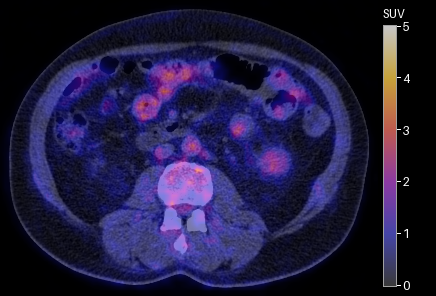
[18F]FDG PET/CT, axial view; fused image.
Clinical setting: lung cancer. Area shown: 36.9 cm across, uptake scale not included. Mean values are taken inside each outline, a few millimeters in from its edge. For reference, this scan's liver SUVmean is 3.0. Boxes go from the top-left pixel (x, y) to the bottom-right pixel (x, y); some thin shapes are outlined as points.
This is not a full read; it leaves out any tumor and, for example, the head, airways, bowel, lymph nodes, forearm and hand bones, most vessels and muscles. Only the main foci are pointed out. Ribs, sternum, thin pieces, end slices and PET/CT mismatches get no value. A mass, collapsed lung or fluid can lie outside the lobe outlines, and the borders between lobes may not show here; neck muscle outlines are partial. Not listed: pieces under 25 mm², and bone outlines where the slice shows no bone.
Abdomen.
On this slice:
Left kidney: (258, 148) to (288, 173)
Aorta: (181, 136) to (200, 155); mean SUV 2.0, below the liver
IVC: (155, 143) to (173, 158); mean SUV 1.3, below the liver
Left paraspinal muscles: (191, 222) to (257, 267); mean SUV 0.8
Right paraspinal muscles: (106, 220) to (173, 266); mean SUV 0.7
Left psoas muscle: (211, 168) to (239, 212); mean SUV 0.8
Right psoas muscle: (131, 168) to (159, 209); mean SUV 1.0
Vertebrae (parts of two levels): (158, 162) to (211, 230) and (192, 208) to (205, 230) and (169, 217) to (179, 229) and (188, 217) to (199, 230) and (174, 236) to (187, 252); mean SUV 1.9